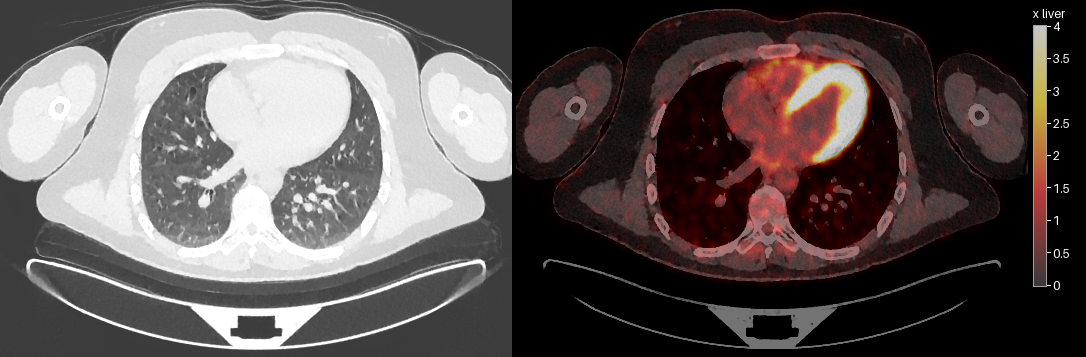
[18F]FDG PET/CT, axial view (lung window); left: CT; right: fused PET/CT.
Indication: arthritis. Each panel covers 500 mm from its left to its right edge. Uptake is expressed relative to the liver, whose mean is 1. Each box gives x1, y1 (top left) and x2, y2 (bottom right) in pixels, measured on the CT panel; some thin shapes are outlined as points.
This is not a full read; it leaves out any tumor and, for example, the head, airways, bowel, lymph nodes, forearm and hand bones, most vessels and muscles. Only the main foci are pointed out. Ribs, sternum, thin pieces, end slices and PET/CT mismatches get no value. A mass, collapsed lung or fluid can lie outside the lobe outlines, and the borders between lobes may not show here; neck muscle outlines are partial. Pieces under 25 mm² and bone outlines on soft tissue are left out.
Chest.
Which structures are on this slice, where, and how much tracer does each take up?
Structures:
- Lower lobe of the left lung: x1=272 y1=163 x2=380 y2=248; about 0.3 x liver
- Lower lobe of the right lung: x1=141 y1=146 x2=246 y2=247; about 0.3 x liver
- Middle lobe of the right lung: x1=141 y1=62 x2=226 y2=168; about 0.2 x liver
- Upper lobe of the left lung: x1=308 y1=70 x2=383 y2=178; about 0.2 x liver
- Heart muscle: outline 317,70 331,70 344,78 350,103 344,125 336,136 316,153 306,156 304,147 317,140 337,116 340,97 335,84 328,79 315,80 290,105 272,107 295,81; above the display maximum of 4 x liver
- Left atrium: x1=240 y1=127 x2=302 y2=165; about 0.9 x liver
- Right atrium: x1=208 y1=80 x2=259 y2=142; about 0.8 x liver
- Left ventricle: x1=271 y1=80 x2=339 y2=148; about 1.7 x liver
- Right ventricle: x1=248 y1=60 x2=316 y2=109; about 1.6 x liver
- Aorta: x1=259 y1=169 x2=281 y2=191; about 1.0 x liver
- Left paraspinal muscles: x1=257 y1=244 x2=294 y2=265; about 0.4 x liver
- Right paraspinal muscles: x1=212 y1=244 x2=248 y2=265; about 0.7 x liver
- Left humerus: x1=453 y1=103 x2=473 y2=125; about 0.2 x liver
- Right humerus: x1=47 y1=96 x2=69 y2=118; about 0.2 x liver
- Sternum: x1=243 y1=44 x2=281 y2=59
- Vertebrae (parts of two levels): x1=221 y1=188 x2=281 y2=253 and x1=249 y1=248 x2=255 y2=257; about 0.8 x liver
- Right ribs: x1=177 y1=63 x2=188 y2=73 and x1=135 y1=104 x2=150 y2=136 and x1=131 y1=154 x2=137 y2=177 and x1=131 y1=184 x2=140 y2=203 and x1=138 y1=214 x2=153 y2=239 and outline 234,221 236,229 216,251 203,256 178,254 181,247 196,249 216,243 227,233
- Left ribs: x1=337 y1=60 x2=345 y2=65 and x1=374 y1=98 x2=385 y2=128 and x1=383 y1=152 x2=390 y2=174 and x1=378 y1=183 x2=390 y2=202 and x1=361 y1=212 x2=376 y2=236 and outline 269,218 290,244 309,251 340,246 342,253 322,259 309,259 294,253 289,250 286,241 282,242 284,246 268,230